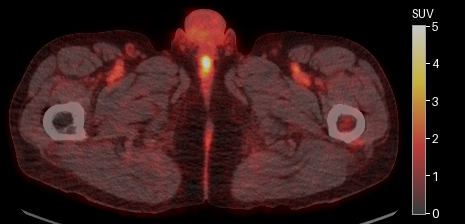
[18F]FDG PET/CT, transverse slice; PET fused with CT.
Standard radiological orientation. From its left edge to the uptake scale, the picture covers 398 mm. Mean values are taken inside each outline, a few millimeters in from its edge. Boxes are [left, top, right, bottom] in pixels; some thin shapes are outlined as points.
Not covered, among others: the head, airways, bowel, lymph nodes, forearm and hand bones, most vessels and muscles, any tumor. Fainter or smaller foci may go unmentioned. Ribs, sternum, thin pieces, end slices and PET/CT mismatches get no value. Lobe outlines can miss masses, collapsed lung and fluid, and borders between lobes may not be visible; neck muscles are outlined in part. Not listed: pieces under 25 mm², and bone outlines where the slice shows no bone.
Level of the upper thighs, below the pelvic bones.
On this slice:
Left gluteus maximus: [237, 144, 353, 197]; SUVmean 0.5
Right gluteus maximus: [57, 146, 176, 199]; SUVmean 0.5
Left femur: [327, 103, 365, 142]; SUVmean 0.7
Right femur: [43, 101, 86, 140]; SUVmean 0.3